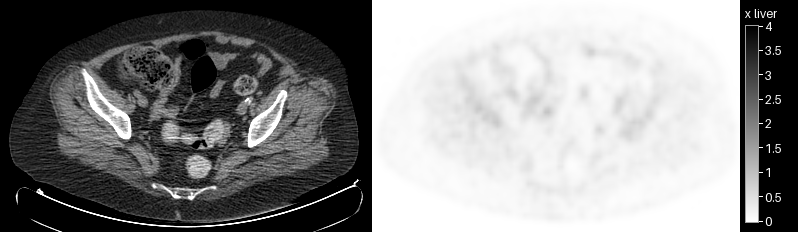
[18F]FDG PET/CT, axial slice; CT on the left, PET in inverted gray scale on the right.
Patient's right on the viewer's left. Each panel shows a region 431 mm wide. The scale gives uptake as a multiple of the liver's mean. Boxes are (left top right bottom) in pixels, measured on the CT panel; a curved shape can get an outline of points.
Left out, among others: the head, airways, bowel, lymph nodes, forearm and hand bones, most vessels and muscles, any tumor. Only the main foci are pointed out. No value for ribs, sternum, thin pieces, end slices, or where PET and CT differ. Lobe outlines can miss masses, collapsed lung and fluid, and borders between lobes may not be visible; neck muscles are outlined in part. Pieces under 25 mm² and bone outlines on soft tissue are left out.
Pelvis.
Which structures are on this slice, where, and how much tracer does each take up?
On this slice:
Left external iliac artery: (245 97 252 103)
Right external iliac artery: (134 90 140 96)
Left external iliac vein: (237 101 247 114)
Right external iliac vein: (137 96 146 106)
Left gluteus maximus: outline 316,146 322,146 324,154 306,168 267,178 234,194 228,195 221,191 229,178 256,161 304,152; mean uptake 0.2 times the liver's
Right gluteus maximus: outline 60,134 127,157 143,173 148,188 137,187 125,179 68,155 58,144; mean uptake 0.2 times the liver's
Left gluteus medius: (262 92 325 154); mean uptake 0.2 times the liver's
Right gluteus medius: outline 63,82 70,86 72,102 114,144 77,137 62,126 54,93 56,86; mean uptake 0.3 times the liver's
Left gluteus minimus: outline 295,92 307,94 295,118 276,138 268,141 284,117 288,100; mean uptake 0.2 times the liver's
Right gluteus minimus: outline 74,75 80,79 89,103 111,126 112,131 103,127 81,107 71,89 70,80; mean uptake 0.3 times the liver's
Left iliopsoas: outline 285,79 290,80 288,86 281,90 264,110 252,114 250,106; mean uptake 0.3 times the liver's
Right iliopsoas: outline 94,75 122,95 131,96 132,108 126,112 111,103 101,93; mean uptake 0.4 times the liver's
Left ilium: (248 91 286 146); mean uptake 0.6 times the liver's
Right ilium: outline 84,72 92,78 101,94 127,115 130,123 128,138 121,137 91,106; mean uptake 0.6 times the liver's
Sacrum: outline 155,183 166,188 194,190 211,186 215,188 207,188 190,199 188,197 174,197 164,188 153,187 152,185